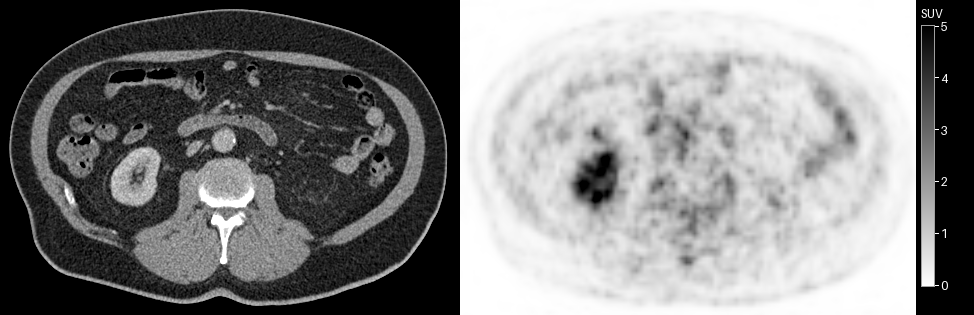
FDG PET/CT, transverse slice; left: CT; right: PET, darker meaning more uptake.
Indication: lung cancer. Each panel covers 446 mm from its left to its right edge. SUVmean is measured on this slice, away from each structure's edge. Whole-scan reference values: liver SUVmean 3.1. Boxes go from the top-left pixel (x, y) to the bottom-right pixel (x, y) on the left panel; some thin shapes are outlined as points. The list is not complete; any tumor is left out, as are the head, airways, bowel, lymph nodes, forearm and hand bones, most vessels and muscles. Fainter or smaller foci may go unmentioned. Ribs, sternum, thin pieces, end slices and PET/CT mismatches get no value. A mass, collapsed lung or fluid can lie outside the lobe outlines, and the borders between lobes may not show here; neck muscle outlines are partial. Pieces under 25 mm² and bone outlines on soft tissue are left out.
Abdominal level.
The right kidney is at (110, 147) to (160, 205), SUVmean about 4.1, above the liver. Aorta, (212, 129) to (234, 152), SUVmean about 2.8, similar to the liver. Inferior vena cava: (187, 141) to (200, 154). Left deep back muscles, (232, 226) to (302, 277), SUVmean about 1.0. The right deep back muscles are at (140, 227) to (217, 279), SUVmean about 0.9. The left psoas is at (257, 176) to (277, 215), SUVmean about 2.0. Right psoas (178, 173) to (196, 215): SUVmean about 1.4. The vertebra is at (200, 190) to (253, 206) and outline (214, 215) (220, 216) (224, 221) (237, 216) (242, 221) (230, 230) (226, 238) (225, 263) (221, 263) (220, 260) (223, 246) (220, 227) (212, 223). Right rib: (66, 189) to (73, 202).
On PET there is increased uptake at (119, 180) to (129, 191), (131, 155) to (149, 176) and (132, 191) to (142, 202), in or next to the right kidney (highest among them: peak over SUV 5, where the scale ends).